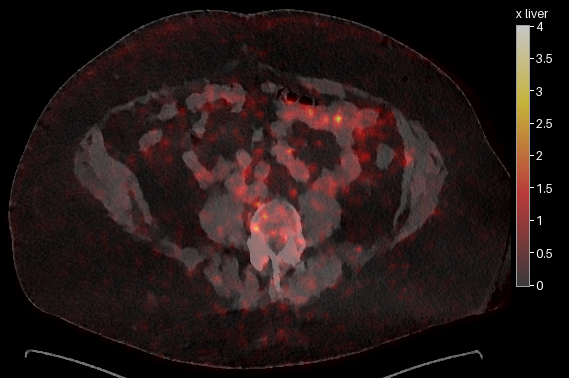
FDG PET/CT, transverse slice; fused image.
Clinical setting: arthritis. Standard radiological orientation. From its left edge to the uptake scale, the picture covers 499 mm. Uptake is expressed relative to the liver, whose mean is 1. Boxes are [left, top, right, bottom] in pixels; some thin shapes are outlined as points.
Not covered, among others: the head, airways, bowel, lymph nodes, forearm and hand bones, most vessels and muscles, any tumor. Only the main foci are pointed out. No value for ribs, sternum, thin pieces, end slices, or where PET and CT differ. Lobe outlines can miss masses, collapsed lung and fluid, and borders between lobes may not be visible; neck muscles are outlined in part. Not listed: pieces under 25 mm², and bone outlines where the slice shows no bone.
Abdominal level.
[{"structure": "left common iliac artery", "location": "[254, 163, 269, 179]"}, {"structure": "right common iliac artery", "location": "[227, 172, 244, 190]", "uptake": "about 0.5 x liver"}, {"structure": "left common iliac vein", "location": "[250, 182, 267, 197]"}, {"structure": "right common iliac vein", "location": "[237, 188, 255, 202]"}, {"structure": "left paraspinal muscles", "location": "[283, 254, 341, 302]", "uptake": "about 0.2 x liver"}, {"structure": "right paraspinal muscles", "location": "[207, 258, 269, 305]", "uptake": "about 0.2 x liver"}, {"structure": "left psoas muscle", "location": "[300, 191, 338, 237]", "uptake": "about 0.3 x liver"}, {"structure": "right psoas muscle", "location": "[203, 194, 244, 242]", "uptake": "about 0.2 x liver"}, {"structure": "vertebrae (parts of two levels)", "location": "outline 269,202 290,204 299,216 303,239 314,244 301,250 297,256 289,252 280,259 277,265 279,290 276,293 272,293 274,267 268,251 261,250 257,254 259,267 255,267 248,247 243,244 251,236 252,217 261,205 and [258, 251, 267, 267] and [284, 253, 294, 262]", "uptake": "about 0.8 x liver"}]